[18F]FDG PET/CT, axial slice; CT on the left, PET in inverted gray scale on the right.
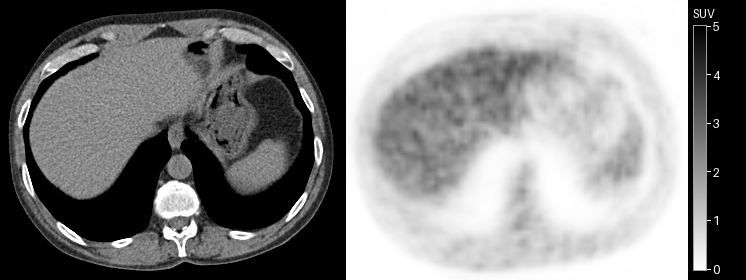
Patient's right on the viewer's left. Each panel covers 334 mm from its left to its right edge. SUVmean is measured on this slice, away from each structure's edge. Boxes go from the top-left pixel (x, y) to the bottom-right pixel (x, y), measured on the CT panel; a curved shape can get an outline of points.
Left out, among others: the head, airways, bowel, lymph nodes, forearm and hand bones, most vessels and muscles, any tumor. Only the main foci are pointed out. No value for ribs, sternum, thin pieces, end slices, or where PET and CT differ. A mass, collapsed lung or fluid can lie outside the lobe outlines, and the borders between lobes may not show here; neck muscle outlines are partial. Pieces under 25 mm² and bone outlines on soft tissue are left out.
Lower chest and upper abdomen.
Liver (29, 37) to (210, 196): SUVmean about 2.3. The left lower lobe is at outline (282, 70) (289, 71) (310, 116) (313, 161) (304, 189) (290, 209) (270, 224) (223, 226) (209, 216) (200, 198) (193, 163) (182, 149) (182, 143) (188, 138) (186, 130) (192, 131) (213, 154) (234, 193) (240, 196) (264, 193) (293, 169) (302, 152) (305, 136) (305, 117) (296, 97) (285, 80) (274, 75), SUVmean about 0.2. Right lower lobe, (26, 133) to (170, 241) and (31, 71) to (61, 109) and (23, 123) to (25, 136), SUVmean about 0.3. The right middle lobe is at (60, 56) to (93, 73). Left upper lobe: (237, 45) to (285, 73). Spleen (229, 139) to (285, 189): SUVmean about 1.4. The stomach is at (200, 74) to (256, 158) and (185, 40) to (208, 62), SUVmean about 0.9. Aorta (166, 154) to (192, 178): SUVmean about 0.9. Inferior vena cava: (139, 125) to (155, 138). Left deep back muscles (188, 231) to (244, 255): SUVmean about 1.0. The right deep back muscles are at (117, 236) to (176, 261), SUVmean about 0.9. Vertebrae (parts of two levels) at outline (168, 182) (184, 183) (192, 188) (198, 200) (196, 209) (192, 213) (188, 215) (182, 215) (181, 213) (173, 215) (176, 211) (179, 213) (183, 210) (194, 209) (194, 200) (188, 193) (176, 193) (173, 190) (169, 190) (167, 195) (157, 201) (160, 188) and (188, 222) to (196, 229) and (163, 230) to (196, 255). Right ribs: (42, 63) to (56, 75) and (19, 100) to (30, 127) and (23, 165) to (33, 196) and (57, 222) to (85, 246) and (113, 239) to (132, 246). The left ribs are at (276, 53) to (293, 69) and (300, 90) to (313, 112) and (314, 139) to (321, 165) and (286, 194) to (305, 221) and (229, 231) to (252, 238).